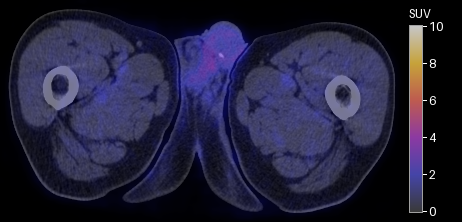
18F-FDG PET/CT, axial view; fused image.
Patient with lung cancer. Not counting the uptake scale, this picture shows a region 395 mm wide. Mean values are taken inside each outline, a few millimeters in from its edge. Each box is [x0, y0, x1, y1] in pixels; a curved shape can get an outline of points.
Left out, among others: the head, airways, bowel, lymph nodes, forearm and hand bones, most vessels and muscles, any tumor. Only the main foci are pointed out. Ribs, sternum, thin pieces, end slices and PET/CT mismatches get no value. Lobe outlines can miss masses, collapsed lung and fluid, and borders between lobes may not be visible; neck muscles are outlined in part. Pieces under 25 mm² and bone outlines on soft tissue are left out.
Level of the upper thighs, below the pelvic bones.
Anatomy and uptake:
Left gluteus maximus: [318, 162, 337, 180]
Right gluteus maximus: [56, 136, 98, 175]; SUVmean about 0.7
Left femur: [325, 75, 360, 119]; SUVmean about 0.6
Right femur: [43, 65, 78, 109]; SUVmean about 0.7